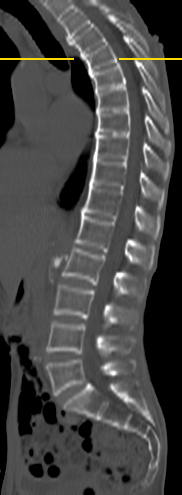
The yellow line on this side view shows where the following axial slice lies.
The line runs through the body of T6.
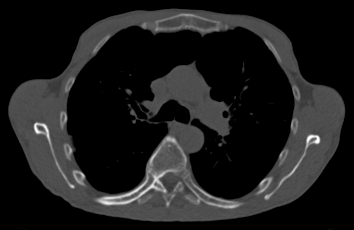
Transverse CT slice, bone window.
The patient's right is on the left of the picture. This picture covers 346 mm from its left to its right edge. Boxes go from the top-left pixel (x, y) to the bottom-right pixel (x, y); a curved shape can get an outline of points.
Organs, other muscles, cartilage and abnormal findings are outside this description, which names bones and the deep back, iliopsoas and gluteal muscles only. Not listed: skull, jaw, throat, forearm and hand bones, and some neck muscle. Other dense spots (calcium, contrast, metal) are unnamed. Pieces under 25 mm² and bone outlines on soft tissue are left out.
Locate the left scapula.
Outline (309, 134) (318, 135) (319, 142) (311, 144) (307, 148) (292, 174) (266, 199) (264, 196) (277, 186) (301, 157).
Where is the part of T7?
At (154, 181) to (165, 192) and (174, 182) to (183, 191) and (186, 195) to (199, 203) and (138, 195) to (150, 203).
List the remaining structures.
Right rib 3: (64, 78) to (74, 92)
Right rib 6: (74, 170) to (85, 186)
Right rib 4: (60, 112) to (66, 129)
Left rib 3: (292, 85) to (299, 100)
Right rib 5: (64, 144) to (71, 160)
Left rib 6: (255, 178) to (271, 194)
Right scapula: outline (36, 122) (44, 123) (48, 127) (56, 159) (74, 187) (67, 183) (59, 171) (47, 139) (34, 131) (33, 125)
Left rib 5: (278, 150) to (287, 164)
Left rib 2: (264, 39) to (280, 61)
Sternum: (154, 13) to (219, 32)
Right rib 2: (92, 36) to (108, 54)
T6: (149, 136) to (186, 177) and (163, 193) to (174, 204)
Left rib 7: outline (188, 173) (192, 182) (205, 193) (240, 204) (233, 208) (223, 208) (201, 200) (184, 182) (184, 177)
Left paraspinal muscles: (174, 198) to (199, 214)
Left rib 4: (291, 119) to (297, 134)
Right paraspinal muscles: (138, 195) to (163, 212)
Right rib 7: outline (146, 176) (149, 178) (150, 188) (136, 200) (119, 204) (104, 204) (97, 200) (104, 196) (125, 195) (137, 188)